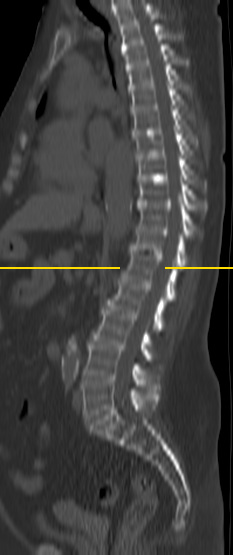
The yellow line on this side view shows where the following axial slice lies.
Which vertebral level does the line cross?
The line crosses the L1 vertebral body.
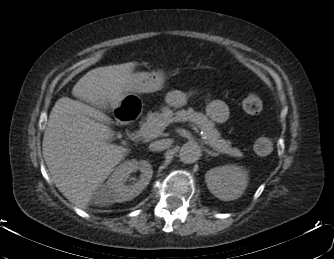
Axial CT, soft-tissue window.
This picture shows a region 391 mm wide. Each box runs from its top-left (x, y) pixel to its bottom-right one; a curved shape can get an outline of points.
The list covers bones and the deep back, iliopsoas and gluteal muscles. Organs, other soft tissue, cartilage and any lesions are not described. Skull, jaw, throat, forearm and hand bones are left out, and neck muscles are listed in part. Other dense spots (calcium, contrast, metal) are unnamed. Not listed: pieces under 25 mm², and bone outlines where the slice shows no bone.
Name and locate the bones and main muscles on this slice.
[{"structure": "part of T12", "location": "(157, 209) to (180, 232)"}, {"structure": "L1 vertebra", "location": "(155, 171) to (193, 221)"}, {"structure": "left deep back muscles", "location": "(175, 215) to (221, 235)"}, {"structure": "right deep back muscles", "location": "(112, 215) to (159, 232)"}, {"structure": "right ribs", "location": "(39, 114) to (46, 128) and (41, 165) to (48, 180) and (75, 208) to (88, 218) and (129, 210) to (139, 215)"}, {"structure": "left ribs", "location": "(278, 140) to (283, 154) and (254, 185) to (263, 198) and (215, 214) to (229, 218)"}]